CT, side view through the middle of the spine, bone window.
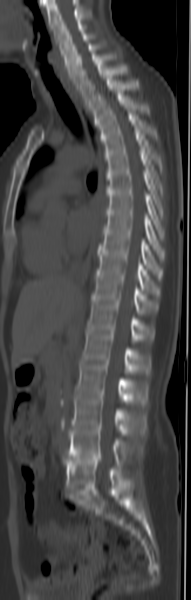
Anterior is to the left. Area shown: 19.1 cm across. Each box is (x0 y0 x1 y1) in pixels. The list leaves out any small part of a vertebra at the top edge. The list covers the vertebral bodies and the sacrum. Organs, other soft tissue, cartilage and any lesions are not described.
C2: (46 0 63 29) (cut by the top edge). The C3 vertebra is at (57 25 66 34). C4 at (60 40 73 50). The C5 vertebra is at (64 50 78 64). C6: (68 63 82 74). C7 at (77 75 87 84). T1: (83 89 96 101). The T2 vertebra is at (93 100 109 119). The T3 vertebra is at (98 120 119 134). T4 at (105 135 124 154). T5 at (108 155 128 174). T6 at (109 175 131 194). T7: (109 195 131 211). T8 at (108 215 131 230). T9: (103 235 129 254). T10: (100 255 124 275). T11: (94 280 122 299). The T12 vertebra is at (88 305 117 329). The L1 vertebra is at (83 335 111 359). L2 at (79 365 106 394). L3 at (74 400 102 424). L4: (70 430 100 456). The L5 vertebra is at (67 459 96 484). Sacrum and coccyx: (70 485 158 584).